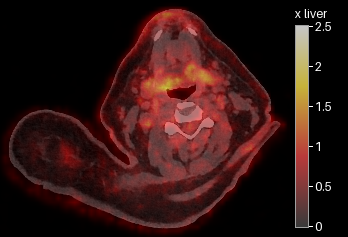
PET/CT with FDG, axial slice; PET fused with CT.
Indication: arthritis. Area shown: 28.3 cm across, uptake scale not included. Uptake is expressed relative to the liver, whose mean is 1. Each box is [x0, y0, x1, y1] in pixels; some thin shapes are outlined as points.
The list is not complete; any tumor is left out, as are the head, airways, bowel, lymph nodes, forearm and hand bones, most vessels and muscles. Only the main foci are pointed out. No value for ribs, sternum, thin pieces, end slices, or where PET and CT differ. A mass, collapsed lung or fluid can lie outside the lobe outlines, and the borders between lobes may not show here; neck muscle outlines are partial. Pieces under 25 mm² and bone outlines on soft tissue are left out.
Middle of the neck.
| Structure | Location |
|---|---|
| cervical vertebrae (parts of two levels) | [178, 102, 189, 106] and [166, 107, 212, 141] |
A focus of increased uptake lies in the middle of the neck, right of the midline, in front of the spine, at [158, 79, 173, 89]; peak uptake 1.8 times the liver's mean. Focal uptake in the middle of the neck, left of the midline, in front of the spine, at [199, 72, 210, 80]: peak uptake 1.5 times the liver's mean.